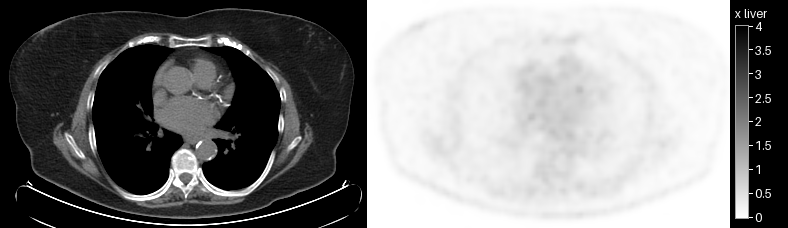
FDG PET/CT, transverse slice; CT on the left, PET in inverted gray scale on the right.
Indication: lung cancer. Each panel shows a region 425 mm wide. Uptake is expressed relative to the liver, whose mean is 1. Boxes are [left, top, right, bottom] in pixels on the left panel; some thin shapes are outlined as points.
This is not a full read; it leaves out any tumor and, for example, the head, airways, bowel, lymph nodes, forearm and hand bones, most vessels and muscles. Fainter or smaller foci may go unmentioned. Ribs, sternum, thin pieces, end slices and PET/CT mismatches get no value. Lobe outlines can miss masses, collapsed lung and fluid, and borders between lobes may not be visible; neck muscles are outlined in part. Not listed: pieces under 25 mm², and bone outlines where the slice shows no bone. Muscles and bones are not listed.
The slice passes through the chest.
Anatomy and uptake:
Left lower lobe: [202, 107, 278, 190]; mean uptake 0.3 times the liver's
Right lower lobe: [95, 120, 181, 194]; mean uptake 0.3 times the liver's
Right middle lobe: [92, 56, 158, 124]; mean uptake 0.3 times the liver's
Left upper lobe: [207, 47, 279, 124]; mean uptake 0.2 times the liver's
Right upper lobe: [119, 45, 169, 63]
Left atrium: [163, 100, 211, 133]; mean uptake 0.8 times the liver's
Right atrium: [153, 68, 163, 90]
Aorta: [165, 66, 191, 94] and [196, 139, 217, 160]; mean uptake 0.8 times the liver's
Junction of the right ventricular outflow tract and the main pulmonary artery: [189, 58, 216, 87]; mean uptake 0.7 times the liver's